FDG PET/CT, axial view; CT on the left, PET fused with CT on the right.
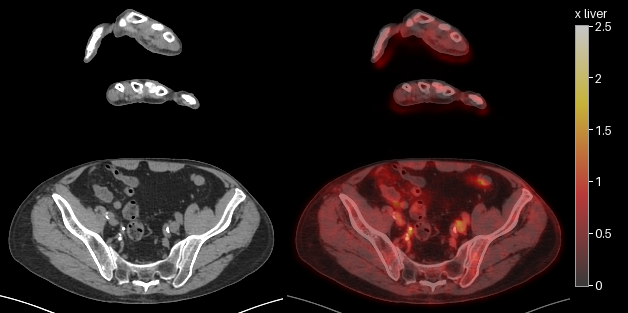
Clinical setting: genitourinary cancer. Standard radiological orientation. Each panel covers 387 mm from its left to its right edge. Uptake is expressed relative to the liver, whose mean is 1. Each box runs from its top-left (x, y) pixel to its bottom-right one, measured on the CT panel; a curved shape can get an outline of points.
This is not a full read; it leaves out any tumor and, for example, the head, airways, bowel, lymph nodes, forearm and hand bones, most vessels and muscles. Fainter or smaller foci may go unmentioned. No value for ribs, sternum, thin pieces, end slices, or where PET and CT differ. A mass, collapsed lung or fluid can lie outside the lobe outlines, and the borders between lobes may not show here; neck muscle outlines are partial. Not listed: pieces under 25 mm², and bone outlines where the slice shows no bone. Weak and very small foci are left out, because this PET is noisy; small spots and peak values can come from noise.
The slice passes through the pelvis.
Structures:
Left iliac artery: (174, 212) to (182, 220)
Right iliac artery: (106, 212) to (113, 218)
Left iliac vein: (169, 220) to (179, 231)
Right iliac vein: (109, 217) to (117, 225)
Left paraspinal muscles: (152, 284) to (170, 293); about 0.4 x liver
Right paraspinal muscles: (120, 283) to (141, 293); about 0.5 x liver
Left gluteus maximus: outline (224, 257) (231, 257) (231, 259) (218, 274) (192, 290) (179, 291) (199, 271); about 0.3 x liver
Right gluteus maximus: outline (43, 250) (62, 253) (82, 264) (114, 285) (117, 292) (110, 293) (101, 290) (66, 273) (44, 257); about 0.3 x liver
Left gluteus medius: outline (251, 207) (255, 210) (257, 222) (249, 239) (242, 245) (224, 251) (196, 267) (196, 260) (201, 250) (212, 241) (227, 235) (239, 224) (245, 210); about 0.4 x liver
Right gluteus medius: outline (39, 204) (45, 206) (54, 228) (90, 255) (93, 264) (86, 263) (63, 250) (47, 247) (37, 240) (34, 231) (34, 210); about 0.5 x liver
Left gluteus minimus: (231, 204) to (244, 226) and (212, 232) to (223, 238)
Right gluteus minimus: outline (47, 198) (50, 198) (56, 206) (63, 223) (82, 242) (82, 246) (67, 237) (55, 224) (46, 204); about 0.4 x liver
Left iliopsoas muscle: (184, 190) to (233, 234); about 0.4 x liver
Right iliopsoas muscle: outline (61, 186) (79, 198) (87, 207) (98, 208) (102, 212) (104, 222) (99, 230) (88, 228) (81, 222) (70, 204) (58, 192); about 0.5 x liver
Left iliac bone: outline (235, 189) (239, 189) (244, 194) (244, 199) (233, 209) (229, 224) (219, 233) (201, 243) (186, 281) (175, 286) (173, 282) (179, 272) (178, 264) (182, 258) (183, 241) (191, 235) (202, 234) (215, 226) (232, 202); about 0.7 x liver
Right iliac bone: outline (53, 194) (62, 197) (80, 223) (95, 232) (106, 244) (113, 261) (109, 280) (100, 273) (86, 244) (64, 223); about 0.6 x liver
Sacrum: outline (180, 241) (183, 246) (177, 268) (173, 271) (174, 275) (171, 279) (164, 279) (156, 271) (153, 277) (159, 282) (149, 285) (145, 291) (142, 285) (132, 282) (139, 276) (130, 269) (127, 273) (128, 282) (119, 283) (115, 275) (116, 270) (110, 248) (123, 260) (131, 264) (143, 265) (166, 259) (175, 244); about 0.4 x liver